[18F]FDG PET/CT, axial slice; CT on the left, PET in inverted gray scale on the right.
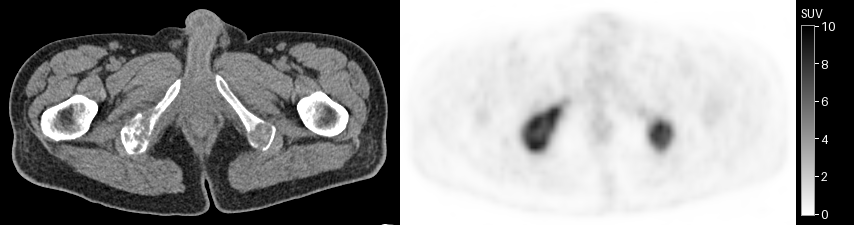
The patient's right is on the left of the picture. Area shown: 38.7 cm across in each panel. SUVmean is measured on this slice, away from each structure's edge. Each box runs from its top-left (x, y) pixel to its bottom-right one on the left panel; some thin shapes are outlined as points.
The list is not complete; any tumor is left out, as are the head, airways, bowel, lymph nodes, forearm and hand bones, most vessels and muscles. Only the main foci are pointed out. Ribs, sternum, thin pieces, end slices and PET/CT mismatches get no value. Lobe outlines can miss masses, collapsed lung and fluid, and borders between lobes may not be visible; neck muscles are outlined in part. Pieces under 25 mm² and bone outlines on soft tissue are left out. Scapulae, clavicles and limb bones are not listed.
The slice passes through the pelvis.
Outlined structures:
Left gluteus maximus: (231, 144) to (348, 190); SUVmean 0.7
Right gluteus maximus: (57, 147) to (181, 192); SUVmean 0.7
Left iliopsoas: (295, 76) to (313, 92)
Right iliopsoas: (80, 74) to (100, 93); SUVmean 0.9
Left hip bone: outline (217, 74) (249, 113) (274, 127) (267, 149) (252, 146) (248, 130) (215, 84); SUVmean 1.7 away from the focus
Right hip bone: outline (178, 79) (179, 89) (154, 121) (147, 146) (142, 152) (129, 153) (122, 141) (123, 128) (128, 127) (137, 114) (150, 114); no mean, as the focus overlaps it
A focus of increased uptake lies at the edge of the right hip bone, at (122, 105) to (162, 152); peak SUV 8.8 in this picture. Focal uptake in the left hip bone, at (248, 119) to (272, 150): peak SUV 8.3 in this picture.